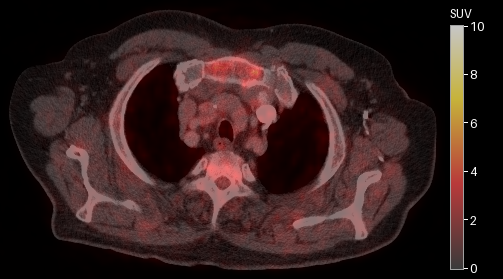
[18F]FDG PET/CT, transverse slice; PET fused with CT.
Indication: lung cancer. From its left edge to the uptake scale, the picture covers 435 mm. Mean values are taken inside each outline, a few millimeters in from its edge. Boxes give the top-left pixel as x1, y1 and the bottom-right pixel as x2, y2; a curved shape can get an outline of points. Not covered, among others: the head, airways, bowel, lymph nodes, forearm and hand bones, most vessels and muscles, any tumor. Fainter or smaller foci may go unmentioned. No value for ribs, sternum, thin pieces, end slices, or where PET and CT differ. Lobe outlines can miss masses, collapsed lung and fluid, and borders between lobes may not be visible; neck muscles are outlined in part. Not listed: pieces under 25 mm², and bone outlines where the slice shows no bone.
Lower neck and top of the chest.
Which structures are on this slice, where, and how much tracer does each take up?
The left upper lobe is at x1=259 y1=96 x2=327 y2=192, SUVmean about 0.6. Right upper lobe, x1=126 y1=67 x2=201 y2=178, SUVmean about 0.5. Left thyroid lobe: x1=232 y1=108 x2=246 y2=129. Left deep back muscles x1=222 y1=199 x2=261 y2=231: SUVmean about 0.9. Right deep back muscles x1=177 y1=193 x2=210 y2=226: SUVmean about 0.8. Left clavicle at x1=258 y1=93 x2=265 y2=100. Left scapula outline 373,170 379,170 381,175 364,192 361,220 366,235 363,238 355,238 353,225 342,218 295,228 294,223 298,220 327,217 348,207 355,198 359,176: SUVmean about 1.1. Right scapula, outline 70,146 86,152 86,175 96,192 114,201 131,201 139,209 100,202 93,208 88,222 80,219 77,212 86,203 88,193 80,163 66,154, SUVmean about 1.2. Sternum: x1=201 y1=55 x2=267 y2=84. The vertebra is at outline 212,161 238,167 241,182 255,193 253,197 232,195 219,207 213,223 214,201 209,193 204,189 185,189 186,184 205,177, SUVmean about 1.9. Right ribs: outline 155,59 158,63 131,90 122,115 122,132 128,151 153,183 149,183 135,174 115,149 109,113 134,73 and x1=174 y1=60 x2=202 y2=91 and x1=194 y1=159 x2=205 y2=173. The left ribs are at x1=266 y1=67 x2=298 y2=106 and outline 308,84 318,87 330,102 344,139 341,163 316,188 329,154 331,133 325,110 and x1=243 y1=166 x2=252 y2=180.